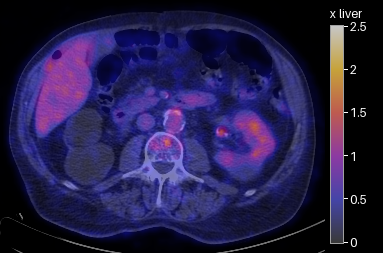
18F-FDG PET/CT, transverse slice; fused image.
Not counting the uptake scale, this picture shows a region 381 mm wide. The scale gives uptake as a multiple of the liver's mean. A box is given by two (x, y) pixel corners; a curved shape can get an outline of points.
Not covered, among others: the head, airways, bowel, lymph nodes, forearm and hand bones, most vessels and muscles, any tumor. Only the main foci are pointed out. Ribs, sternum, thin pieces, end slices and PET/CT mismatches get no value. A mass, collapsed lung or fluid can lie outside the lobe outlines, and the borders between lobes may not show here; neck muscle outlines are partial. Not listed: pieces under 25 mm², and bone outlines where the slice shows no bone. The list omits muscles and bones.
Abdomen.
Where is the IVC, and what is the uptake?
At (137, 114)-(154, 129); about 0.7 x liver.
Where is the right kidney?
At (67, 146)-(111, 179) and (64, 111)-(98, 143).
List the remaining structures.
Gallbladder: (88, 34)-(111, 63)
Aorta: (163, 110)-(183, 129); about 0.9 x liver
Liver: (35, 35)-(92, 137); here 1.0 times the whole liver's mean
Pancreas: (126, 92)-(157, 113); about 0.6 x liver
Left kidney: (213, 111)-(274, 170); about 1.0 x liver